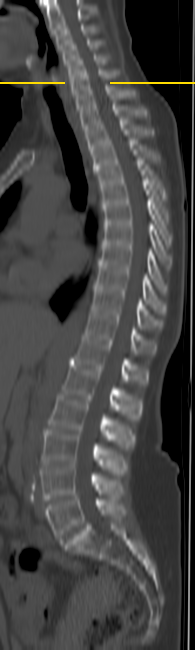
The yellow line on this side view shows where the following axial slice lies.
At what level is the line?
The slice is at C6.
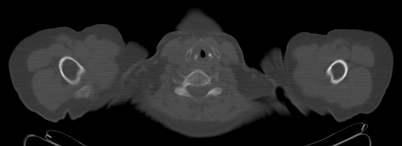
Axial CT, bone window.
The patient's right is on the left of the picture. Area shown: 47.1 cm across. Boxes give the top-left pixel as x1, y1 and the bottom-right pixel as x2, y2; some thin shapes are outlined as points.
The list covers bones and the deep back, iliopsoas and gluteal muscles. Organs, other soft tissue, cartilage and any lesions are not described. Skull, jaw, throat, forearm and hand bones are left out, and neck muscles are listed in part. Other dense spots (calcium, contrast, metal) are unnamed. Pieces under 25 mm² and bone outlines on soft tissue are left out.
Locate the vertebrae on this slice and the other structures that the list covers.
Structures:
- C6 vertebra: x1=173 y1=70 x2=218 y2=96
- Part of C7: x1=208 y1=87 x2=221 y2=94
- Left humerus: x1=327 y1=59 x2=347 y2=84
- Right humerus: x1=59 y1=56 x2=84 y2=84
- Right scapula: x1=77 y1=87 x2=88 y2=94
- Left deep back muscles (part): x1=204 y1=100 x2=224 y2=118
- Right deep back muscles (part): x1=168 y1=97 x2=189 y2=115